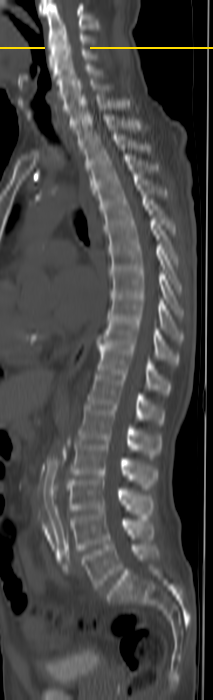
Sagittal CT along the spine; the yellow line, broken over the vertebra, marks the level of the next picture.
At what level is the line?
Level: C3.
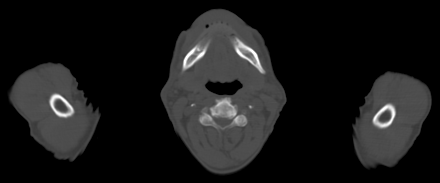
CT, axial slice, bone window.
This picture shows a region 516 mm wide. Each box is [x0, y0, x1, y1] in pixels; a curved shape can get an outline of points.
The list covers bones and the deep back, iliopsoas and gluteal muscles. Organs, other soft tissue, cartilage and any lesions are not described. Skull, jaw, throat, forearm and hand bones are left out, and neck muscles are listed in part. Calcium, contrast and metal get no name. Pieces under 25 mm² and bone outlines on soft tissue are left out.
| Structure | Location |
|---|---|
| C3 vertebra | [210, 98, 236, 117] and [200, 118, 219, 128] and [231, 123, 244, 126] and [202, 108, 207, 112] |
| part of C4 | [230, 115, 246, 126] and [200, 113, 210, 119] |
| left humerus | [372, 103, 395, 128] |
| right humerus | [49, 93, 74, 118] |